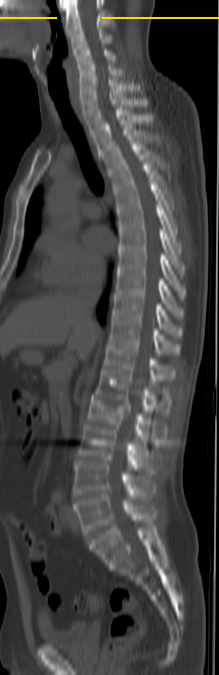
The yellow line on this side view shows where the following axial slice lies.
The line crosses the C2 vertebral body.
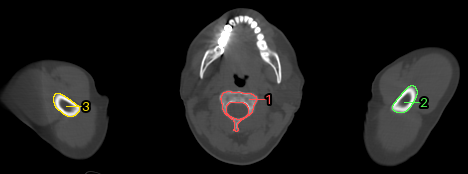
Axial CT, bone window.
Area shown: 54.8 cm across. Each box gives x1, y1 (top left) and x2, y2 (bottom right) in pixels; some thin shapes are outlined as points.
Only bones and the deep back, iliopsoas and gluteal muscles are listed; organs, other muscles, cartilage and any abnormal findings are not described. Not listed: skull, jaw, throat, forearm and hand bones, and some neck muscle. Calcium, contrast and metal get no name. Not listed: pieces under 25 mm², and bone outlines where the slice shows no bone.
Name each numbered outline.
1: C2 vertebra
2: left humerus
3: right humerus